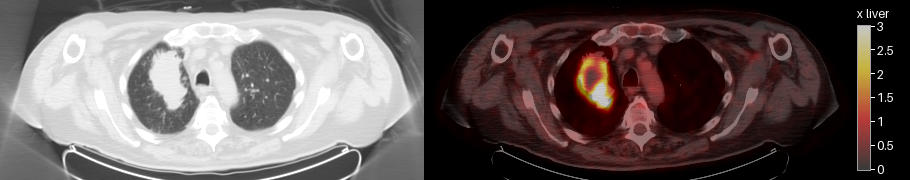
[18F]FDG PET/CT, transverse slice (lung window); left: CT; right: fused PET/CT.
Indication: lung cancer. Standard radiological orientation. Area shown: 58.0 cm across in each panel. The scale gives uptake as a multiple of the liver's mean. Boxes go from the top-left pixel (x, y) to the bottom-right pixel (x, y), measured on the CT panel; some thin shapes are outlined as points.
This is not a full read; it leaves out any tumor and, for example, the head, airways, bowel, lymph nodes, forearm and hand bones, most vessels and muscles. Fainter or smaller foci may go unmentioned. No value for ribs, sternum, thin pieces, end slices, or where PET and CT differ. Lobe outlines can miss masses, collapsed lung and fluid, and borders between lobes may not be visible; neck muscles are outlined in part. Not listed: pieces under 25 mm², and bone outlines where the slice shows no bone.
The slice passes through the chest.
On this slice:
Left lower lobe: (230, 108) to (280, 131); mean uptake 0.2 times the liver's
Left upper lobe: (231, 41) to (295, 115); mean uptake 0.2 times the liver's
Right upper lobe: (127, 42) to (198, 134); mean uptake 0.3 times the liver's
Aorta: (216, 72) to (235, 103); mean uptake 0.8 times the liver's
Left deep back muscles: (217, 138) to (242, 153); mean uptake 0.3 times the liver's
Right deep back muscles: (184, 140) to (209, 156); mean uptake 0.4 times the liver's
Left humerus: (341, 33) to (362, 59); mean uptake 0.3 times the liver's
Right humerus: (64, 34) to (84, 61); mean uptake 0.3 times the liver's
Left scapula: outline (321, 88) (329, 89) (326, 99) (318, 105) (308, 123) (299, 133) (284, 139) (284, 136) (291, 134) (306, 122) (316, 105)
Right scapula: outline (99, 90) (102, 92) (108, 111) (119, 130) (128, 138) (138, 141) (138, 144) (136, 145) (124, 138) (106, 110) (98, 106) (95, 91)
Sternum: (187, 23) to (235, 38)
Vertebrae (parts of two levels): (199, 98) to (221, 115) and (197, 115) to (226, 149); mean uptake 0.7 times the liver's
Right ribs: (129, 50) to (140, 65) and (120, 77) to (125, 92) and (123, 104) to (131, 118) and (192, 117) to (201, 128) and (137, 129) to (158, 143)
Left ribs: (284, 51) to (293, 61) and (297, 71) to (303, 84) and (295, 93) to (302, 106) and (221, 115) to (227, 125) and (272, 117) to (291, 133)
An area of increased uptake lies in the right lung field, in or next to the right upper lobe, covering (148, 58) to (185, 110); peak above 3 times the liver's mean, the top of the scale.